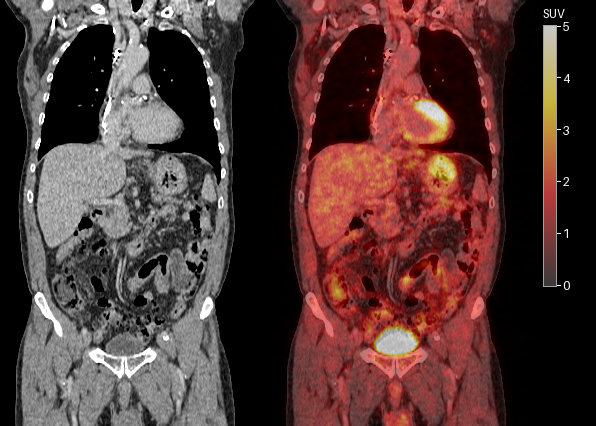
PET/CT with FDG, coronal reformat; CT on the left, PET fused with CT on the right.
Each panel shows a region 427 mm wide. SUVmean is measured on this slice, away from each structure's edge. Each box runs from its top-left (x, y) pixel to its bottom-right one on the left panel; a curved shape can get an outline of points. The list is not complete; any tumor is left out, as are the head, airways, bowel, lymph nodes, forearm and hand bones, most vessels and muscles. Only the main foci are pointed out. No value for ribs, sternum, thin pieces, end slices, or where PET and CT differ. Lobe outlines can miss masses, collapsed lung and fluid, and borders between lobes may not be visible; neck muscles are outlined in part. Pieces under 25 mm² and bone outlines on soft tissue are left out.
The plane lies in the middle of the trunk.
[{"structure": "bladder", "location": "(106, 334) to (143, 354)", "uptake": "peak above the display maximum of SUV 5"}, {"structure": "liver", "location": "(36, 143) to (150, 247)", "uptake": "mean SUV 2.0"}, {"structure": "lower lobe of the left lung", "location": "outline (193, 124) (213, 126) (219, 150) (219, 179) (214, 165) (198, 153) (193, 151) (170, 151) (169, 149) (150, 147) (148, 145) (173, 143) (181, 138) (185, 128)", "uptake": "mean SUV 0.3, well below the liver"}, {"structure": "lower lobe of the right lung", "location": "(38, 118) to (96, 157)", "uptake": "mean SUV 0.3, well below the liver"}, {"structure": "middle lobe of the right lung", "location": "(44, 92) to (104, 125)", "uptake": "mean SUV 0.4, well below the liver"}, {"structure": "upper lobe of the left lung", "location": "(147, 28) to (212, 127)", "uptake": "mean SUV 0.4, well below the liver"}, {"structure": "upper lobe of the right lung", "location": "(50, 24) to (113, 95)", "uptake": "mean SUV 0.4, well below the liver"}, {"structure": "pancreas", "location": "(100, 205) to (127, 237) and (154, 193) to (183, 204)", "uptake": "mean SUV 1.7, similar to the liver"}, {"structure": "spleen", "location": "(201, 173) to (216, 202)", "uptake": "mean SUV 1.4, below the liver"}, {"structure": "stomach with its contents", "location": "(145, 154) to (186, 194)", "uptake": "mean SUV 2.9, above the liver"}, {"structure": "left lobe of the thyroid", "location": "(133, 0) to (155, 18)", "uptake": "mean SUV 1.6, below the liver"}, {"structure": "right lobe of the thyroid", "location": "(117, 0) to (132, 16)", "uptake": "mean SUV 1.9, similar to the liver"}, {"structure": "heart muscle", "location": "outline (151, 101) (166, 103) (172, 107) (180, 120) (180, 128) (176, 136) (167, 142) (159, 142) (158, 144) (142, 142) (133, 136) (134, 129) (142, 137) (162, 137) (170, 130) (172, 120) (169, 114) (160, 108) (148, 106)", "uptake": "mean SUV 4.3, well above the liver"}, {"structure": "left atrium", "location": "(124, 107) to (144, 128)", "uptake": "mean SUV 1.8, similar to the liver"}, {"structure": "right atrium", "location": "(100, 101) to (125, 136)", "uptake": "mean SUV 1.5, below the liver"}, {"structure": "left ventricle", "location": "(135, 107) to (171, 136)", "uptake": "mean SUV 2.5, above the liver"}, {"structure": "aorta", "location": "(121, 45) to (148, 85) and (125, 98) to (136, 104)", "uptake": "mean SUV 1.4, below the liver"}, {"structure": "left external iliac or femoral artery", "location": "(161, 330) to (167, 339)"}, {"structure": "right external iliac or femoral artery", "location": "(81, 327) to (86, 333)"}, {"structure": "left external iliac or femoral vein", "location": "(156, 334) to (164, 348)"}, {"structure": "right external iliac or femoral vein", "location": "(83, 332) to (91, 346)"}, {"structure": "IVC", "location": "(101, 131) to (119, 149)", "uptake": "mean SUV 1.4, below the liver"}, {"structure": "portal or splenic vein", "location": "(89, 199) to (123, 205) and (152, 195) to (158, 200)"}, {"structure": "pulmonary artery", "location": "(130, 75) to (148, 93)", "uptake": "mean SUV 1.5, below the liver"}, {"structure": "right gluteus minimus", "location": "(37, 310) to (45, 331)"}, {"structure": "left iliopsoas muscle", "location": "(169, 302) to (201, 374)", "uptake": "mean SUV 1.3"}, {"structure": "right iliopsoas muscle", "location": "(53, 308) to (80, 378)", "uptake": "mean SUV 1.2"}, {"structure": "left pubis", "location": "(125, 347) to (157, 378)", "uptake": "mean SUV 1.9"}, {"structure": "left iliac bone", "location": "(200, 297) to (212, 318)", "uptake": "mean SUV 1.8"}, {"structure": "right pubis", "location": "(87, 347) to (123, 378)", "uptake": "mean SUV 1.9"}, {"structure": "right iliac bone", "location": "outline (37, 291) (42, 293) (49, 311) (61, 328) (59, 337) (54, 329) (53, 321) (45, 316) (34, 299)", "uptake": "mean SUV 1.7"}, {"structure": "left clavicle", "location": "(161, 6) to (172, 18)", "uptake": "mean SUV 1.3"}, {"structure": "right clavicle", "location": "(91, 4) to (103, 14)", "uptake": "mean SUV 1.2"}, {"structure": "right humerus", "location": "(42, 0) to (52, 10)"}, {"structure": "right ribs", "location": "(93, 17) to (106, 23) and (78, 26) to (85, 31) and (60, 43) to (68, 50) and (53, 58) to (58, 65) and (46, 73) to (52, 82) and (44, 94) to (48, 100) and (39, 113) to (44, 125) and (35, 139) to (39, 147) and (31, 163) to (33, 170) and (27, 190) to (31, 200)"}, {"structure": "left ribs", "location": "(161, 23) to (171, 31) and (182, 30) to (190, 37) and (198, 47) to (204, 53) and (203, 60) to (209, 67) and (207, 77) to (211, 85) and (210, 96) to (215, 106) and (214, 118) to (219, 128) and (219, 143) to (223, 151) and (221, 167) to (224, 175) and (219, 195) to (223, 207)"}]